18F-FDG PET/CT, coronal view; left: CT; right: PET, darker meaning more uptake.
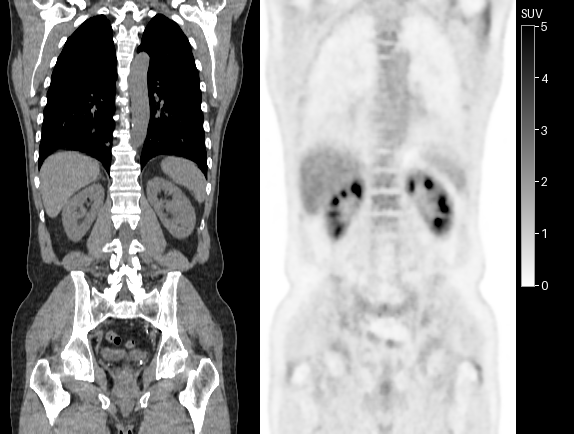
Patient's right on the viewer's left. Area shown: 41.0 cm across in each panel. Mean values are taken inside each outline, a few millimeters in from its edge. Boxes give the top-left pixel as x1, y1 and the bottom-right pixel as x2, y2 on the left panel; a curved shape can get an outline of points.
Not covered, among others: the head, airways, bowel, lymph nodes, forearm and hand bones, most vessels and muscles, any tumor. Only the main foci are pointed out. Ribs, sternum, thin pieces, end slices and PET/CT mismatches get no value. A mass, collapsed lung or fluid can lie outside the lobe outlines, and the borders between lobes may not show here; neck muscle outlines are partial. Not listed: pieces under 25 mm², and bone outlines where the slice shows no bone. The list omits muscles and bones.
The plane lies in the back part of the trunk.
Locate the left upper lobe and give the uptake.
At x1=138 y1=14 x2=203 y2=120; SUVmean 0.3, well below the liver.
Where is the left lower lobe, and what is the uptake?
At x1=140 y1=68 x2=206 y2=177; SUVmean 0.6, well below the liver.
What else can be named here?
Right kidney: x1=62 y1=184 x2=103 y2=240; SUVmean 3.2, above the liver
Right upper lobe: x1=46 y1=14 x2=115 y2=97; SUVmean 0.3, well below the liver
Right adrenal gland: x1=98 y1=175 x2=104 y2=179
Left kidney: x1=146 y1=177 x2=195 y2=237; SUVmean 3.1, above the liver
Right lower lobe: x1=38 y1=72 x2=116 y2=172; SUVmean 0.6, well below the liver
Liver: x1=39 y1=152 x2=98 y2=218; SUVmean 1.9
Spleen: x1=161 y1=156 x2=205 y2=200; SUVmean 1.1, below the liver
Aorta: x1=129 y1=52 x2=149 y2=146; SUVmean 1.4, below the liver
Increased uptake in or close to the left kidney lies at x1=165 y1=178 x2=171 y2=188, x1=174 y1=219 x2=182 y2=228 and x1=178 y1=196 x2=187 y2=212; highest among them: peak above SUV 5, the top of the scale. On PET there is increased uptake at x1=72 y1=198 x2=78 y2=204, x1=76 y1=226 x2=79 y2=233 and x1=91 y1=182 x2=100 y2=197, in or next to the right kidney (brightest of these: peak above SUV 5, the top of the scale).
A focus of increased uptake lies at the level of the lower neck or upper chest, 16 cm left of the midline, at x1=225 y1=10 x2=228 y2=23; peak SUV 2.7 in this picture.